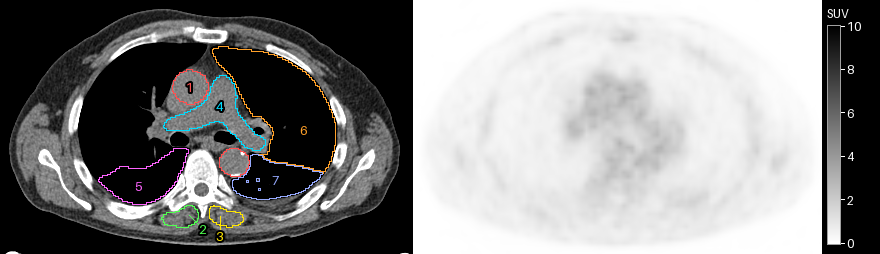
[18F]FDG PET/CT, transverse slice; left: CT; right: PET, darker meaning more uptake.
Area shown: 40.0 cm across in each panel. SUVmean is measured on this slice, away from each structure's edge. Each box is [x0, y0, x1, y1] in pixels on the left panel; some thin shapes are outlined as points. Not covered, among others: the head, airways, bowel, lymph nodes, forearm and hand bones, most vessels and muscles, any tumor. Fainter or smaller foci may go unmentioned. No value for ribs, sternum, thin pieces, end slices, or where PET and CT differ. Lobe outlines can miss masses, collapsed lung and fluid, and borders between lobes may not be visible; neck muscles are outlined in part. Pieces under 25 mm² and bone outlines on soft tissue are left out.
Thoracic level.
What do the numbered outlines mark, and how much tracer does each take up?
1: aorta, SUVmean 2.3
2: right deep back muscles, SUVmean 1.0
3: left deep back muscles, SUVmean 0.9
4: pulmonary artery, SUVmean 2.2
5: right lower lobe, SUVmean 0.8
6: left upper lobe, SUVmean 0.6
7: left lower lobe, SUVmean 0.9
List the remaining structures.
Right upper lobe: [78, 43, 205, 178]; SUVmean 0.6
Left scapula: outline 370,150 374,153 371,165 358,171 343,192 330,205 323,208 322,204 339,193 355,171 359,161
Right scapula: outline 43,149 48,151 58,166 66,188 88,203 89,208 84,207 65,190 53,168 39,161 38,155
Sternum: [193, 27, 226, 42]
Vertebrae (parts of two levels): [169, 151, 232, 210] and [198, 205, 206, 216]; SUVmean 1.7
Right ribs: [109, 34, 155, 61] and [69, 99, 81, 134] and [75, 160, 92, 190] and [165, 175, 184, 203] and [110, 203, 152, 218]
Left ribs: [267, 45, 311, 73] and [330, 97, 345, 125] and [333, 145, 345, 168] and [219, 176, 229, 192] and outline 321,185 325,186 322,193 308,207 286,218 276,218 295,211 298,208 298,202 312,189